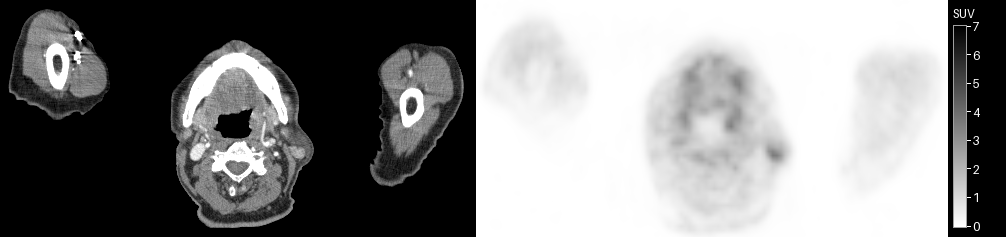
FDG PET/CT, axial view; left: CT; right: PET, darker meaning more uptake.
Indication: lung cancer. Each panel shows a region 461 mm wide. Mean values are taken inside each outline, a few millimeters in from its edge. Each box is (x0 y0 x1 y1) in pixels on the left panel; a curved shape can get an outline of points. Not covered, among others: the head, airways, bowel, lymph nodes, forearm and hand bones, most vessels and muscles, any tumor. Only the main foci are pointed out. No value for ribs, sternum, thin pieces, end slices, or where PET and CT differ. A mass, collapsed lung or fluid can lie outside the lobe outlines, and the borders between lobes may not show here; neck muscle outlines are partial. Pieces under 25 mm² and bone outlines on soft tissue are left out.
Level of the upper cervical spine.
[{"structure": "left humerus", "location": "(400 87 423 128)", "uptake": "mean SUV 0.6"}, {"structure": "right humerus", "location": "(46 42 68 90)", "uptake": "mean SUV 0.7"}, {"structure": "cervical vertebrae (parts of two levels)", "location": "(210 142 265 182) and (229 188 234 195)", "uptake": "mean SUV 1.8"}]
A focus of increased uptake lies at the level of the upper neck, far left of the midline, at (294 150 303 157); SUV up to 3.6 here. Focal uptake at the level of the upper neck, left of the midline, in front of the spine, at (252 120 256 127): SUV up to 3.4 here.